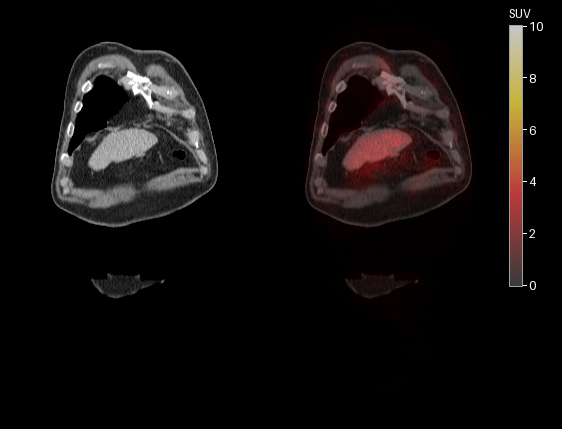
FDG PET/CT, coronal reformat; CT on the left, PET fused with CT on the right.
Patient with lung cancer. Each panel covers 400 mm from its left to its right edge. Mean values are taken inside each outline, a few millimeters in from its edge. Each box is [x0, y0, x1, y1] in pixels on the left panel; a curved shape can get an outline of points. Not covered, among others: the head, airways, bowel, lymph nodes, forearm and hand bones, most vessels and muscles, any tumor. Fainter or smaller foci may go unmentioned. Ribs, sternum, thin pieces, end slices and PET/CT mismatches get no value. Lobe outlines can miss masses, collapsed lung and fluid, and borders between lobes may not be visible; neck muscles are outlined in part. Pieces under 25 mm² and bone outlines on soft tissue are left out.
The plane lies in the front part of the trunk.
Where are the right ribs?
At [82, 82, 90, 91] and [74, 101, 81, 111] and [67, 124, 73, 136] and [62, 154, 65, 158].
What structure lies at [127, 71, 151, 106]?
Sternum.
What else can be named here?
Lower lobe of the right lung: [68, 144, 76, 153]
Middle lobe of the right lung: [70, 92, 125, 143]; mean SUV 0.3
Liver: [88, 129, 157, 171]; mean SUV 2.2
Upper lobe of the right lung: [86, 77, 122, 95]